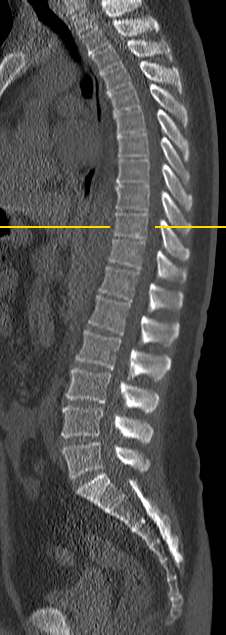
The yellow line on this side view shows where the following axial slice lies.
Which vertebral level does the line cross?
The slice is at T10.
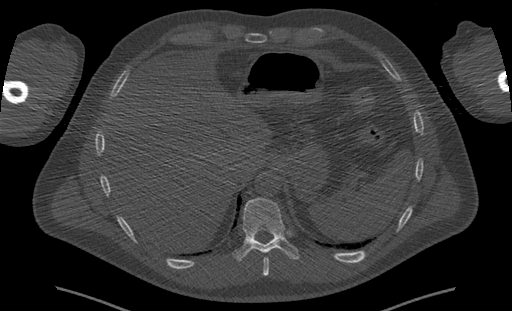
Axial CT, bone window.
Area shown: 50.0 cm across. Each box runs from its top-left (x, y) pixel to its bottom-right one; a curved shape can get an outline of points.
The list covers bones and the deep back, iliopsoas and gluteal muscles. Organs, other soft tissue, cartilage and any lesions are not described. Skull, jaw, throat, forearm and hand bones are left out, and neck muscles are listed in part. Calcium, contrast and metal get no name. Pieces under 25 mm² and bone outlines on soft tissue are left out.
On this slice:
- Part of T9: (263, 257) to (268, 274)
- T10: (232, 198) to (297, 260)
- Left rib 6: (381, 56) to (399, 79)
- Left rib 7: (414, 112) to (422, 134)
- Left rib 8: (415, 158) to (422, 180)
- Left rib 9: (397, 206) to (411, 231)
- Left rib 10: (334, 250) to (364, 262)
- Right rib 6: (111, 70) to (128, 95)
- Right rib 7: (95, 132) to (103, 155)
- Right rib 8: (100, 175) to (110, 195)
- Right rib 9: (117, 215) to (136, 242)
- Right rib 10: (166, 258) to (193, 268)
- Sternum: (245, 33) to (266, 42)
- Left humerus: (497, 72) to (508, 91)
- Right humerus: (3, 80) to (29, 103)
- Left paraspinal muscles: (272, 253) to (334, 280)
- Right paraspinal muscles: (195, 253) to (260, 283)